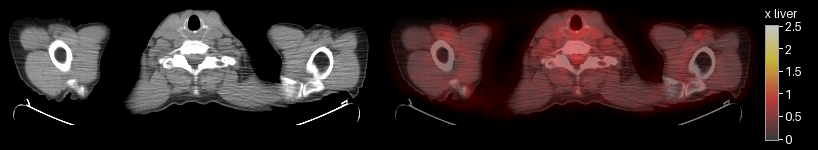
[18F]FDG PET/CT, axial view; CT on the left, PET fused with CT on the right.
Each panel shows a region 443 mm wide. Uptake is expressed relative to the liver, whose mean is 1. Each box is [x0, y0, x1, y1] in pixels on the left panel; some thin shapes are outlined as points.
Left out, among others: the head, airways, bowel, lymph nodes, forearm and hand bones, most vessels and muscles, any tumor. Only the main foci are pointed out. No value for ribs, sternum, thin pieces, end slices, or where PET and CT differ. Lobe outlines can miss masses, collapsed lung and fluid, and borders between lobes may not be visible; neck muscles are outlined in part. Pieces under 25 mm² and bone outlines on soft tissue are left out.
Level of the thoracic inlet.
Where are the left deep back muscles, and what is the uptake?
At [200, 71, 220, 89]; mean uptake 0.4 times the liver's.
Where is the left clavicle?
At [285, 80, 302, 94].
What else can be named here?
Vertebrae (parts of two levels): [171, 41, 208, 53] and [163, 57, 186, 68] and [205, 57, 226, 67] and [179, 62, 197, 74] and [199, 62, 210, 69]; mean uptake 0.7 times the liver's
Left rib: [224, 57, 233, 63]
Left scapula: [302, 78, 322, 93]
Right thyroid lobe: [178, 29, 183, 35]
Right humerus: [49, 39, 70, 69]; mean uptake 0.2 times the liver's
Left humerus: [308, 47, 332, 80]; mean uptake 0.2 times the liver's
Right deep back muscles: [167, 70, 189, 88]; mean uptake 0.4 times the liver's